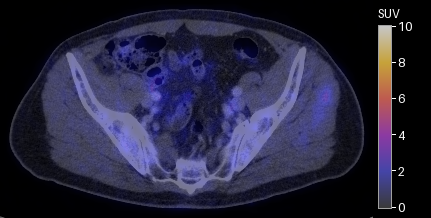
18F-FDG PET/CT, transverse slice; PET fused with CT.
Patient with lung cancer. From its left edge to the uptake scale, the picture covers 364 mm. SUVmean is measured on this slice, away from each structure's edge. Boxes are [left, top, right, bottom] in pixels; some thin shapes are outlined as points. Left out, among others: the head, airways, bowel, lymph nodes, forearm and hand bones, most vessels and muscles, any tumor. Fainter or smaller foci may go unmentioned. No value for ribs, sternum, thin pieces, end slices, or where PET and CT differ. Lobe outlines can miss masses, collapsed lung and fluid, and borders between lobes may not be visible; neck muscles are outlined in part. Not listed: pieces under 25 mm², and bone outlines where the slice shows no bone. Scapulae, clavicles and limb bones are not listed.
The slice passes through the pelvis.
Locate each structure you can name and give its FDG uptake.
Left iliac artery: [233, 86, 241, 95]. Right iliac artery at [150, 91, 160, 99]. Left iliac vein at [231, 96, 244, 110]. Right iliac vein at [142, 96, 152, 107]. The left gluteus maximus is at [234, 142, 330, 188], SUVmean about 0.6. Right gluteus maximus [50, 140, 149, 190]: SUVmean about 0.6. The left gluteus medius is at outline 321,66 329,71 335,86 329,130 300,144 267,150 307,107, SUVmean about 1.3. Right gluteus medius, outline 53,74 58,76 61,96 70,113 106,137 118,155 105,155 76,142 65,141 48,130 44,92 48,77, SUVmean about 0.7. Left gluteus minimus, outline 307,59 317,60 320,65 317,76 300,113 285,122 285,116 301,90, SUVmean about 1.0. Right gluteus minimus, outline 62,63 67,66 76,98 98,127 79,118 65,102 59,78, SUVmean about 0.8. Left iliopsoas [241, 48, 295, 108]: SUVmean about 0.8. Right iliopsoas [82, 60, 144, 110]: SUVmean about 0.8. The left hip bone is at outline 301,48 304,48 303,71 292,107 250,161 236,170 237,152 247,123 254,112 272,105 281,96, SUVmean about 1.4. Right hip bone outline 68,52 75,57 95,98 113,111 132,117 133,130 140,139 143,152 140,170 122,155 107,131 80,101: SUVmean about 1.4. The sacrum is at outline 134,122 140,123 146,131 155,149 156,161 167,173 174,172 179,159 203,160 207,172 215,173 224,161 225,146 236,126 244,123 246,130 236,146 235,170 230,178 208,179 188,193 186,188 173,181 154,181 151,178, SUVmean about 1.1.